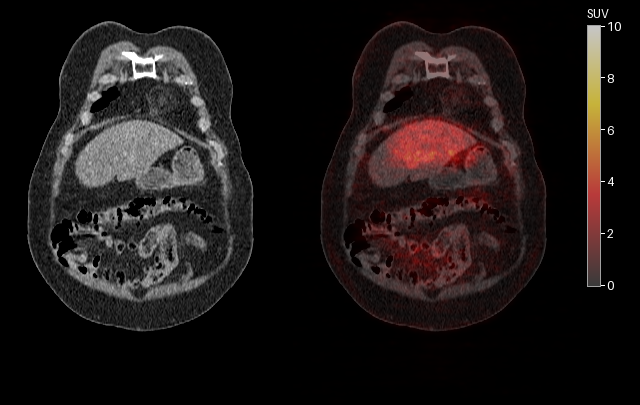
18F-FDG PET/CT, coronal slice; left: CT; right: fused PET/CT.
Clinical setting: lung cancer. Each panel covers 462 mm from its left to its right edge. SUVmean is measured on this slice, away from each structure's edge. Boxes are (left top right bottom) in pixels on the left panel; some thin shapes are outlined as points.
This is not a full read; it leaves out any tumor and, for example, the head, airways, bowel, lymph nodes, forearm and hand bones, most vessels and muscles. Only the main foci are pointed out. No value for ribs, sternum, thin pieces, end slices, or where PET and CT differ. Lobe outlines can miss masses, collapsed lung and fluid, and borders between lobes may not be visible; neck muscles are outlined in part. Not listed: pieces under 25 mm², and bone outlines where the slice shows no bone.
The plane lies in the front part of the trunk.
| Structure | Location | Uptake |
|---|---|---|
| liver | (75 120 182 186) | SUVmean 2.3 |
| right middle lobe | outline 110,88 114,88 117,95 110,98 107,104 99,110 91,111 94,103 102,99 103,94 108,92 | - |
| stomach | (136 146 203 190) | SUVmean 0.7 |
| sternum | (131 52 154 78) | - |